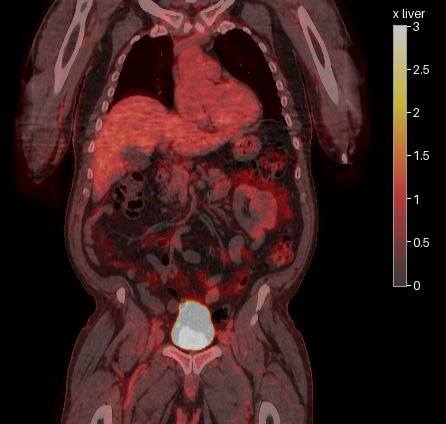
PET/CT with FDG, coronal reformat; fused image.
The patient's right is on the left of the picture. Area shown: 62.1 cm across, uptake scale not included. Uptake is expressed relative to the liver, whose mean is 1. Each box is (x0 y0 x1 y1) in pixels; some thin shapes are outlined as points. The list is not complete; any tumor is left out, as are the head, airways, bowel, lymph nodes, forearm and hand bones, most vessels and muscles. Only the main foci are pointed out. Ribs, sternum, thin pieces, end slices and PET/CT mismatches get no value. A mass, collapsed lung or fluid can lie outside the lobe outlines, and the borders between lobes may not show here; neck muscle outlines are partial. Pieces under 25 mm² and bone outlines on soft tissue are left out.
The plane lies in the middle of the trunk.
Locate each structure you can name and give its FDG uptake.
Anatomy and uptake:
- Urinary bladder: (179 326 207 350); peak over 3 x liver, where the scale ends
- Gallbladder: (122 154 148 170); mean uptake 0.5 times the liver's
- Liver: outline 134,96 154,99 162,105 165,113 183,120 188,126 192,126 203,133 210,133 211,135 233,133 240,136 233,142 229,140 223,143 214,151 204,155 194,155 193,157 183,157 171,151 172,142 157,143 149,157 144,157 137,153 125,153 121,159 124,172 108,186 98,200 93,200 93,156 98,135 103,128 103,122 116,103; mean uptake on this slice 1.0 times the whole liver's mean
- Right lower lobe: (108 103 114 110)
- Right middle lobe: (113 79 172 108); mean uptake 0.3 times the liver's
- Left upper lobe: (213 30 284 123); mean uptake 0.2 times the liver's
- Right upper lobe: (119 38 172 80); mean uptake 0.2 times the liver's
- Pancreas: (162 171 184 200) and (202 169 223 183); mean uptake 0.5 times the liver's
- Stomach: (232 137 260 160); mean uptake 0.6 times the liver's
- Myocardium: outline 224,83 243,84 253,92 258,101 260,112 258,119 250,127 225,130 213,125 207,107 222,124 242,124 249,119 252,113 250,98 242,89 236,89 235,87 225,91 216,89 215,86 217,84; mean uptake 0.8 times the liver's
- Right atrium: (174 86 204 121); mean uptake 0.9 times the liver's
- Left ventricle: (205 88 251 123); mean uptake 0.9 times the liver's
- Aorta: (179 47 211 98); mean uptake 0.9 times the liver's
- Left external iliac or femoral artery: (225 328 231 335)
- Right iliac or femoral artery: (152 321 161 331)
- Left external iliac or femoral vein: (218 332 229 344)
- Right external iliac or femoral vein: (155 328 163 342); mean uptake 0.7 times the liver's
- Inferior vena cava: (186 120 192 125)
- Portal and splenic vein: (174 169 190 183) and (194 180 203 188) and (159 143 167 151); mean uptake 0.5 times the liver's
- Pulmonary artery: (204 62 219 80); mean uptake 0.8 times the liver's
- Left gluteus minimus: (265 298 267 303)
- Left iliopsoas: (234 291 262 378); mean uptake 0.3 times the liver's
- Right iliopsoas: (119 302 149 370); mean uptake 0.4 times the liver's
- Left pubic bone: (193 345 220 372); mean uptake 0.7 times the liver's
- Left ilium: (256 285 268 310) and (251 315 257 324); mean uptake 0.5 times the liver's
- Right pubic bone: (163 345 191 372); mean uptake 0.7 times the liver's
- Right ilium: (117 289 125 301)
- Left clavicle: (201 0 234 25); mean uptake 0.5 times the liver's
- Right clavicle: outline 138,0 151,0 159,8 181,13 183,18 178,29 173,27 171,23 162,20 159,16 144,10; mean uptake 0.5 times the liver's
- Left femur: (259 401 279 423); mean uptake 0.2 times the liver's
- Right femur: (91 403 111 423); mean uptake 0.3 times the liver's
- Left humerus: outline 300,6 305,9 325,45 331,72 337,86 338,104 333,102 328,95 320,78 299,20 298,9 and (342 154 346 160); mean uptake 0.3 times the liver's
- Right humerus: outline 78,0 91,0 91,3 84,19 83,35 78,52 60,91 55,97 56,62 68,28 73,20; mean uptake 0.3 times the liver's
- Sternum: (195 23 204 31) and (184 23 190 31)
- Right ribs: (150 26 167 37) and (131 36 138 44) and (119 54 125 63) and (111 71 119 80) and (108 88 114 97) and (102 101 108 112) and (96 118 101 130) and (89 143 94 151) and (88 169 92 177) and (84 189 87 192)
- Left ribs: (218 21 233 33) and (243 28 250 33) and (259 43 265 52) and (269 62 275 72) and (276 81 282 89) and (281 98 285 106) and (285 114 290 125) and (293 139 298 149) and (295 167 299 177)
On PET there is increased uptake at (172 300 214 350), in or next to the urinary bladder (peak over 3 x liver, where the scale ends). The bladder's area of uptake on PET is larger than its outline on the CT.